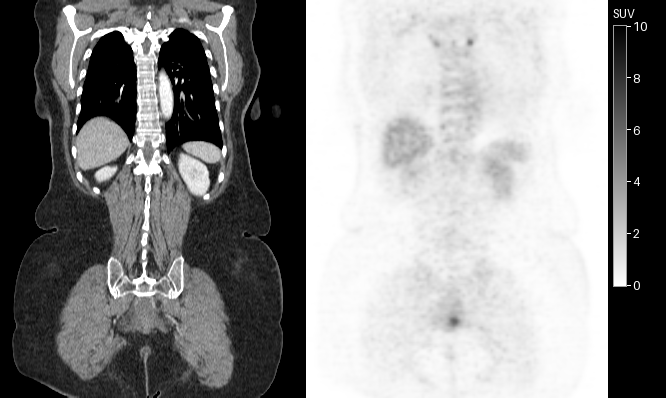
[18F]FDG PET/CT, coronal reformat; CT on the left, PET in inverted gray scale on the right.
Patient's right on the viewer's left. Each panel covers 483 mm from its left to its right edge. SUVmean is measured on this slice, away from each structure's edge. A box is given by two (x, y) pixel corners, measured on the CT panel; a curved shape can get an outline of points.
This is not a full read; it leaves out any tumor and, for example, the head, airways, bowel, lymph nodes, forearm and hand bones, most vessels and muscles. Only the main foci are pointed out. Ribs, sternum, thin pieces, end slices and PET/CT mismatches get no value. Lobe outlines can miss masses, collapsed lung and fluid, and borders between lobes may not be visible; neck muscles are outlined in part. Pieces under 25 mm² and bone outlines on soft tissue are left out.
The plane lies in the back part of the trunk.
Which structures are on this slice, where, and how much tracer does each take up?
[{"structure": "left kidney", "location": "(178, 154)-(209, 196)", "uptake": "SUVmean 2.6, similar to the liver"}, {"structure": "right kidney", "location": "(94, 165)-(117, 181)"}, {"structure": "liver", "location": "(75, 118)-(128, 170)", "uptake": "SUVmean 2.8"}, {"structure": "left lower lobe", "location": "(158, 41)-(221, 151)", "uptake": "SUVmean 0.9, well below the liver"}, {"structure": "right lower lobe", "location": "(76, 47)-(135, 140)", "uptake": "SUVmean 0.8, well below the liver"}, {"structure": "left upper lobe", "location": "(169, 28)-(209, 74)", "uptake": "SUVmean 0.7, well below the liver"}, {"structure": "right upper lobe", "location": "(89, 32)-(127, 61)", "uptake": "SUVmean 0.6, well below the liver"}, {"structure": "spleen", "location": "(183, 141)-(220, 162)", "uptake": "SUVmean 2.2, below the liver"}, {"structure": "aorta", "location": "(158, 68)-(172, 119)", "uptake": "SUVmean 2.4, similar to the liver"}, {"structure": "left deep back muscles", "location": "(149, 176)-(186, 275) and (150, 8)-(168, 29)", "uptake": "SUVmean 0.9"}, {"structure": "right deep back muscles", "location": "(108, 176)-(143, 277) and (127, 9)-(145, 29)", "uptake": "SUVmean 0.9"}, {"structure": "left gluteus maximus", "location": "(178, 268)-(231, 384)", "uptake": "SUVmean 0.8"}, {"structure": "right gluteus maximus", "location": "(59, 265)-(113, 376)", "uptake": "SUVmean 0.8"}, {"structure": "left ilium", "location": "(168, 255)-(182, 297)", "uptake": "SUVmean 1.5"}, {"structure": "right ilium", "location": "(108, 257)-(121, 297)", "uptake": "SUVmean 1.4"}, {"structure": "sacrum", "location": "(116, 267)-(171, 297)", "uptake": "SUVmean 1.4"}, {"structure": "left scapula", "location": "outline (224, 6) (229, 6) (232, 10) (221, 34) (225, 47) (227, 68) (226, 83) (224, 89) (222, 89) (226, 76) (223, 45) (218, 34) (208, 29) (207, 24) (209, 26) (219, 25) (223, 18) (222, 9)", "uptake": "SUVmean 1.0"}, {"structure": "right scapula", "location": "outline (65, 6) (72, 6) (74, 9) (73, 20) (78, 30) (90, 30) (84, 35) (79, 35) (74, 43) (71, 56) (72, 87) (69, 82) (69, 69) (74, 36) (63, 10)", "uptake": "SUVmean 0.7"}, {"structure": "vertebrae (parts of 16 levels)", "location": "(147, 13)-(149, 18) and (143, 23)-(151, 33) and (131, 28)-(145, 40) and (148, 30)-(161, 40) and (134, 41)-(156, 59) and (136, 62)-(154, 74) and (136, 75)-(154, 87) and (138, 88)-(156, 100) and (136, 101)-(157, 115) and (136, 116)-(160, 130) and (136, 133)-(159, 147) and (134, 150)-(160, 174) and (133, 167)-(137, 174) and (157, 167)-(162, 177) and (145, 176)-(149, 192) and (144, 195)-(149, 211) and (143, 212)-(148, 230) and (141, 233)-(146, 245) and (141, 250)-(145, 258)", "uptake": "SUVmean 1.8"}, {"structure": "right ribs", "location": "(118, 26)-(129, 42) and (90, 30)-(110, 40) and (131, 43)-(135, 53) and (83, 49)-(90, 59) and (79, 69)-(85, 80) and (77, 88)-(81, 97) and (76, 105)-(79, 114) and (73, 124)-(75, 134) and (133, 137)-(134, 142) and (72, 148)-(74, 159) and (127, 154)-(133, 162) and (76, 173)-(80, 181) and (93, 188)-(98, 192)"}, {"structure": "left ribs", "location": "(179, 19)-(184, 22) and (163, 28)-(171, 40) and (196, 32)-(207, 42) and (155, 43)-(159, 52) and (206, 51)-(211, 59) and (211, 68)-(215, 78) and (214, 84)-(217, 93) and (216, 101)-(218, 112) and (219, 122)-(222, 132) and (161, 135)-(163, 140) and (222, 146)-(225, 157) and (162, 154)-(168, 162) and (218, 173)-(223, 181) and (204, 193)-(208, 198)"}]
There is increased uptake at (144, 317)-(151, 326) (peak SUV 6.0 in this picture).